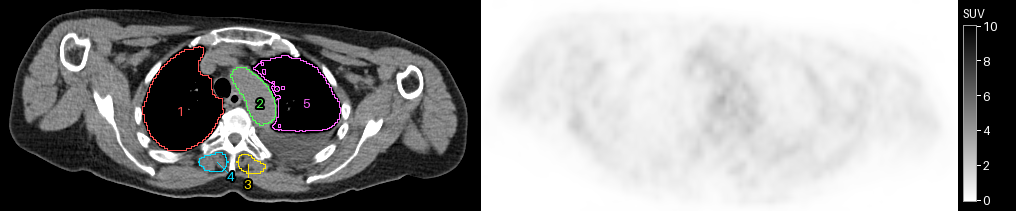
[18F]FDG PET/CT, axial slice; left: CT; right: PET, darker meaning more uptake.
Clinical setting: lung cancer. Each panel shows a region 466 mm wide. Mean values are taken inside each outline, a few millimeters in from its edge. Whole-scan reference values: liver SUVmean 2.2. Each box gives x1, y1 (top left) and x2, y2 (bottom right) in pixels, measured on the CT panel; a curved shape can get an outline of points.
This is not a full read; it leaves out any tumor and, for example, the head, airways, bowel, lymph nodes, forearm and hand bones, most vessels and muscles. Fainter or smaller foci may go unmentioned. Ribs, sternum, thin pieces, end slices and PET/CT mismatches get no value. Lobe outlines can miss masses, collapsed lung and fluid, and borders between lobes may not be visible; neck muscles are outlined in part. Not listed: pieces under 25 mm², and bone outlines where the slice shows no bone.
Thoracic level.
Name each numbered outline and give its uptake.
1: upper lobe of the right lung, mean SUV 0.6, well below the liver
2: aorta, mean SUV 1.9, similar to the liver
3: left paraspinal muscles, mean SUV 1.1
4: right paraspinal muscles, mean SUV 0.9
5: upper lobe of the left lung, mean SUV 0.7, well below the liver
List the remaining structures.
Left humerus: x1=397 y1=65 x2=422 y2=98; mean SUV 0.6
Right humerus: x1=60 y1=32 x2=90 y2=71; mean SUV 0.7
Left scapula: outline 371,119 380,119 380,126 362,143 354,156 335,172 325,177 308,180 311,176 328,173 345,162 354,153
Right scapula: outline 96,92 109,95 122,145 133,157 137,156 143,166 150,167 152,173 132,165 132,160 121,150 114,129 99,111; mean SUV 0.8
Sternum: x1=214 y1=27 x2=272 y2=46
Vertebrae (parts of two levels): x1=226 y1=107 x2=249 y2=128 and outline 227,120 248,129 246,136 263,159 256,159 246,150 219,148 204,153 210,143 221,137 and x1=230 y1=155 x2=234 y2=173; mean SUV 1.2
Right ribs: x1=189 y1=37 x2=198 y2=46 and x1=146 y1=64 x2=160 y2=82 and x1=136 y1=109 x2=140 y2=123 and x1=209 y1=125 x2=221 y2=139 and x1=138 y1=134 x2=149 y2=146 and x1=202 y1=143 x2=207 y2=149 and x1=150 y1=151 x2=178 y2=162
Left ribs: x1=284 y1=41 x2=298 y2=56 and x1=323 y1=67 x2=335 y2=86 and x1=341 y1=104 x2=348 y2=119 and x1=338 y1=124 x2=346 y2=139 and x1=249 y1=128 x2=270 y2=157 and x1=315 y1=146 x2=334 y2=162